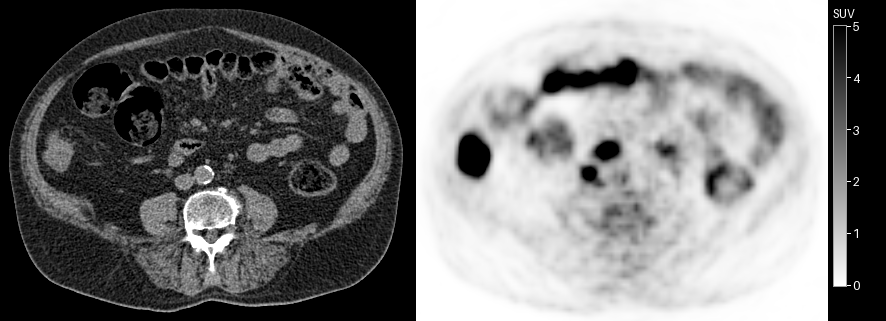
FDG PET/CT, transverse slice; left: CT; right: PET, darker meaning more uptake.
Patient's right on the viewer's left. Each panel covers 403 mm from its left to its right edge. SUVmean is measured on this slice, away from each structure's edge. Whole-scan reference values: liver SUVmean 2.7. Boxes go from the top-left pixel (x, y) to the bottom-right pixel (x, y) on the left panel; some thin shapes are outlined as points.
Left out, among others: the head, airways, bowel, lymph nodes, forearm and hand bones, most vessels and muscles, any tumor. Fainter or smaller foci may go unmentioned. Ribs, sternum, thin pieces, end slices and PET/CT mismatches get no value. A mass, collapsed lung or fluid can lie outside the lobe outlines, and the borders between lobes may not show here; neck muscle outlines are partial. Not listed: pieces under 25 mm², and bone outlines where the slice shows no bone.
Abdominal level.
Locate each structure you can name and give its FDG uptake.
Outlined structures:
- Aorta: (193, 166) to (214, 183); SUVmean 2.3, similar to the liver
- Inferior vena cava: (175, 174) to (194, 189)
- Left deep back muscles: (218, 244) to (283, 290); SUVmean 0.9
- Right deep back muscles: (140, 249) to (206, 291); SUVmean 0.9
- Left psoas: (243, 189) to (274, 231); SUVmean 1.0
- Right psoas: (143, 194) to (177, 236); SUVmean 1.2
- Vertebra: (184, 189) to (240, 271); SUVmean 2.4
There is also increased uptake at (127, 59) to (223, 92), (42, 134) to (73, 177), (291, 167) to (307, 193) and (246, 147) to (256, 153) (highest among them: peak above SUV 5, the top of the scale), outside the named organs. Uptake is also increased at (179, 141) to (203, 160) and (166, 166) to (180, 181) (highest among them: peak above SUV 5, the top of the scale).